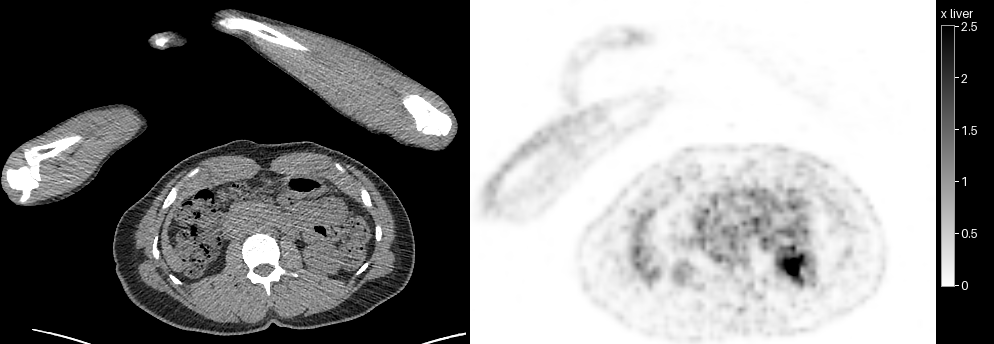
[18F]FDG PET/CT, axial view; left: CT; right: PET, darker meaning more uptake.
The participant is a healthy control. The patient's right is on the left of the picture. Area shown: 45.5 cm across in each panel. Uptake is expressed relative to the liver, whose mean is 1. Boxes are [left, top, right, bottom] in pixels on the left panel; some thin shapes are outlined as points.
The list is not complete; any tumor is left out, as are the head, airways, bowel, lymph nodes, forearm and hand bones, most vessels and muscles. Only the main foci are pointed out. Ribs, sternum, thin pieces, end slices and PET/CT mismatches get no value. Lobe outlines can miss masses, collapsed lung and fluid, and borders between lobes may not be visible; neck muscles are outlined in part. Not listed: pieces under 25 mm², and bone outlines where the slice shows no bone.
The slice passes through the abdomen.
The left kidney is at [302, 243, 341, 273], about 1.9 x liver. The liver is at outline 172,209 174,215 169,222 168,238 171,247 182,260 183,268 178,273 167,265 159,242 164,220, here 1.0 times the whole liver's mean. The stomach with its contents is at [279, 176, 326, 196], about 0.5 x liver. Aorta at [261, 222, 269, 228]. IVC: [239, 225, 248, 233]. Left paraspinal muscles, [274, 277, 342, 314], about 0.3 x liver. The right paraspinal muscles are at [192, 284, 265, 320], about 0.2 x liver. Left psoas muscle, [280, 240, 299, 266], about 0.2 x liver. Right psoas muscle, [226, 243, 242, 274], about 0.3 x liver. Left humerus: [423, 126, 439, 135]. Right humerus, [15, 158, 38, 201], about 0.5 x liver. The vertebra is at [243, 233, 283, 293], about 0.9 x liver. The right ribs are at [163, 190, 174, 208] and [154, 238, 157, 259] and [171, 275, 180, 283]. Left ribs: [363, 192, 371, 205] and [377, 227, 380, 240] and [357, 264, 367, 274].
Increased uptake in or close to the left kidney lies at [311, 255, 333, 277]; peak above the display maximum of 2.5 x liver.